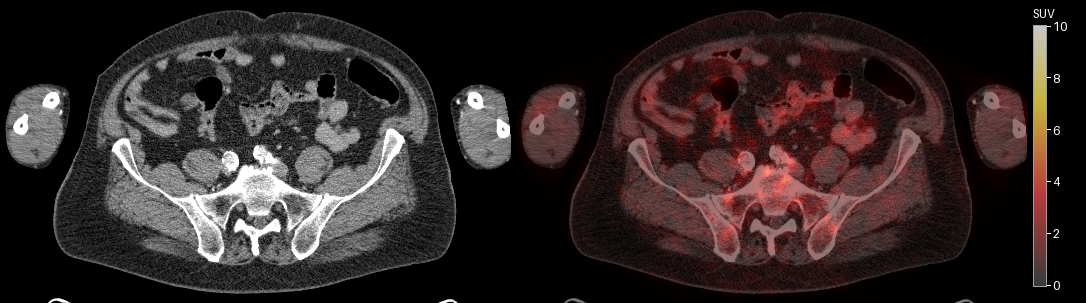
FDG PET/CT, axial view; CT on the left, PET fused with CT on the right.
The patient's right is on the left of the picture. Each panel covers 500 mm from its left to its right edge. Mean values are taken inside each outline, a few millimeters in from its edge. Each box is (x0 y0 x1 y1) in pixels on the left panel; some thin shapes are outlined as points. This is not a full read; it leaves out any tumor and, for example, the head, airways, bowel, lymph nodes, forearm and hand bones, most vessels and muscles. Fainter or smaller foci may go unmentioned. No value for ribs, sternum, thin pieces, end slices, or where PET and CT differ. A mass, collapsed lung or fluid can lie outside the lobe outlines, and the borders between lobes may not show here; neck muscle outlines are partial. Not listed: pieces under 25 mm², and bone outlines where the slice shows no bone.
The slice passes through the pelvis.
| Structure | Location | Uptake |
|---|---|---|
| left common iliac artery | (254 146 279 162) | - |
| right iliac artery | (221 152 237 168) | - |
| left iliac vein | (269 163 290 177) | - |
| right iliac vein | (221 164 233 176) | - |
| left deep back muscles | (263 237 290 262) | SUVmean 0.7 |
| right deep back muscles | (226 235 248 262) | SUVmean 0.8 |
| left gluteus maximus | (320 231 382 259) | SUVmean 0.6 |
| right gluteus maximus | (138 235 193 259) | SUVmean 0.8 |
| left gluteus medius | (326 154 411 236) | SUVmean 1.0 |
| right gluteus medius | (104 164 194 240) | SUVmean 0.9 |
| left iliacus | outline 378,137 382,138 382,150 374,173 344,190 334,193 323,190 323,183 329,175 345,166 351,168 362,163 | SUVmean 1.0 |
| left psoas | (295 148 331 180) | SUVmean 1.2 |
| right iliopsoas | (137 151 219 194) | SUVmean 1.0 |
| left ilium | outline 388,128 402,135 402,143 384,173 365,190 341,202 323,224 317,247 298,259 291,242 295,229 320,205 324,195 339,197 356,191 375,173 | SUVmean 1.5 |
| right ilium | outline 121,137 128,138 134,162 147,180 177,197 196,195 197,207 216,224 222,237 223,250 216,262 198,251 198,235 186,212 173,200 140,182 124,167 112,148 | SUVmean 1.6 |
| sacrum | (195 168 320 231) and outline 238,220 258,231 271,221 277,220 279,231 261,234 257,238 257,254 254,254 251,237 243,230 234,230 | SUVmean 2.1 |